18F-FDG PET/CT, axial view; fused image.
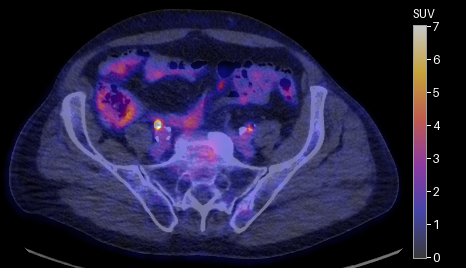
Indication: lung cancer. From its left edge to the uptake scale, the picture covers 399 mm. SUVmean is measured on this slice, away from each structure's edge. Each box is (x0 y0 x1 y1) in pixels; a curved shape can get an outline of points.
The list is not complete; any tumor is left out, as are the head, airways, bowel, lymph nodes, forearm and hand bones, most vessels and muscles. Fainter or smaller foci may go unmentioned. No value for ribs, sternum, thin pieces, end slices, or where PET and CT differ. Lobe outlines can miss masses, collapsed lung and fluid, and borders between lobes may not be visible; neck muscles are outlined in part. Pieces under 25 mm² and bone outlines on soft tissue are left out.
Pelvic level.
Anatomy and uptake:
Left iliac artery: (240 128 253 138)
Right iliac artery: (155 126 169 141)
Left iliac vein: (227 129 255 156); SUVmean 1.9
Right iliac vein: (150 141 165 155)
Left deep back muscles: (208 214 227 235); SUVmean 0.6
Right deep back muscles: (178 212 197 234); SUVmean 0.7
Left gluteus maximus: (246 188 366 243); SUVmean 0.6
Right gluteus maximus: (58 188 153 238); SUVmean 0.5
Left gluteus medius: outline 344,113 351,115 361,127 369,160 367,172 358,179 281,198 280,194 287,185 319,166 341,147; SUVmean 0.7
Right gluteus medius: outline 45,132 57,137 83,165 124,187 130,197 120,199 77,182 44,174 36,157 40,138; SUVmean 0.6
Left gluteus minimus: outline 329,98 339,108 337,144 318,164 303,169 324,141 324,108; SUVmean 0.6
Right gluteus minimus: (60 132 93 164)
Left iliopsoas: (253 94 312 162); SUVmean 0.6
Right iliopsoas: (86 117 151 163); SUVmean 0.6
Left ilium: outline 313,86 326,90 322,109 324,134 320,147 246,228 235,231 230,221 240,203 271,166 289,160 304,146 311,127 310,88; SUVmean 1.1
Right ilium: outline 78,91 85,94 84,121 90,141 109,161 136,166 143,179 164,196 176,218 170,231 160,228 130,189 83,152 70,137 61,112 64,99; SUVmean 1.0
Sacrum: (140 140 266 226); SUVmean 1.5
Further areas of uptake in the abdomen or pelvis: (154 119 161 129) and (125 110 130 119); brightest of these: peak above SUV 7, the top of the scale.